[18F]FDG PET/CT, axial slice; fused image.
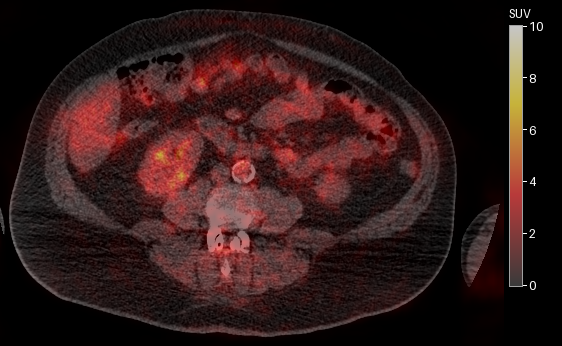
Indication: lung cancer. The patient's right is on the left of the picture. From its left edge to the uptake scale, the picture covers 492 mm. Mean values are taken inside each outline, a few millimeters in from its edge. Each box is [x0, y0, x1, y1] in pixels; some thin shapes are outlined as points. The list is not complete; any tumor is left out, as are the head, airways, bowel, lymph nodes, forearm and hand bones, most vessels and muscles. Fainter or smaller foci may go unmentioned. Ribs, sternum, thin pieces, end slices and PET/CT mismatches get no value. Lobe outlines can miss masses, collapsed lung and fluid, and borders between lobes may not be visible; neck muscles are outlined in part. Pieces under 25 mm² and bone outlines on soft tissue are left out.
Abdomen.
Left kidney [315, 173, 349, 201]: mean SUV 1.8. Right kidney [139, 130, 203, 195]: mean SUV 3.1. The liver is at [69, 71, 120, 171], mean SUV 2.4. Aorta, [232, 161, 254, 180], mean SUV 2.9. IVC [210, 164, 229, 181]: mean SUV 1.3. The left paraspinal muscles are at [233, 247, 302, 292], mean SUV 1.3. The right paraspinal muscles are at [153, 242, 220, 289], mean SUV 1.1. Left psoas muscle [258, 187, 300, 232]: mean SUV 1.0. Right psoas muscle [163, 181, 208, 226]: mean SUV 1.6. Vertebrae (parts of two levels): [206, 195, 251, 251] and [238, 232, 248, 252] and [215, 235, 222, 248] and [230, 238, 239, 249] and [221, 261, 229, 274].
Increased uptake in or close to the right kidney lies at [154, 149, 169, 164], [168, 167, 186, 188] and [176, 142, 186, 160]; highest among them: SUV up to 6.9 here.
Further areas of uptake in the abdomen or pelvis: [200, 77, 204, 85]; SUV up to 4.8 here.